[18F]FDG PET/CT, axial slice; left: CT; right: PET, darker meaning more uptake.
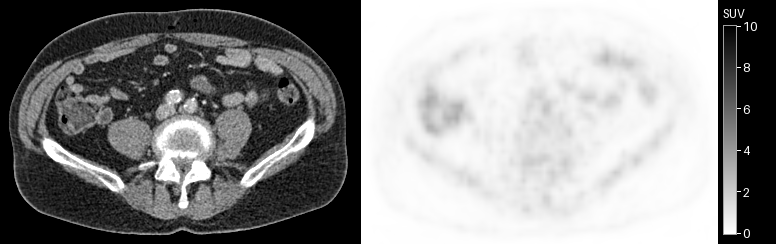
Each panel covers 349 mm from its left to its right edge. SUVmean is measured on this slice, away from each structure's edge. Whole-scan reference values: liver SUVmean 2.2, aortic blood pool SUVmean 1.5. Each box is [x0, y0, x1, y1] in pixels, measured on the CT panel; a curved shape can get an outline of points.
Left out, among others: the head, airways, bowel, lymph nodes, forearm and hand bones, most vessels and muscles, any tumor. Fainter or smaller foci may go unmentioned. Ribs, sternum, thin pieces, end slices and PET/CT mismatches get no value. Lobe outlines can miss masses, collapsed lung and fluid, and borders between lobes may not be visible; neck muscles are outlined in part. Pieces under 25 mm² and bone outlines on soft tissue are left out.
Lower abdomen, at the iliac crests.
On this slice:
Left common iliac artery: [183, 98, 196, 112]
Right common iliac artery: [165, 90, 181, 105]
Right common iliac vein: [156, 107, 167, 119]
Left deep back muscles: [191, 180, 239, 217]; SUVmean 0.6
Right deep back muscles: [127, 180, 176, 217]; SUVmean 0.8
Left gluteus medius: [271, 154, 301, 174]
Right gluteus medius: [62, 166, 104, 186]
Left psoas: [216, 110, 249, 157]; SUVmean 0.6
Right psoas: [110, 118, 149, 156]; SUVmean 0.6
Left ilium: outline 311,117 315,128 306,145 268,166 252,185 240,185 248,170 286,146 297,129; SUVmean 1.2
Right ilium: outline 43,137 55,141 79,160 116,175 124,184 121,193 113,191 89,171 54,160 43,149; SUVmean 1.2
Vertebrae (parts of two levels): outline 177,121 193,121 198,124 206,130 209,142 205,142 196,129 187,126 180,126 173,131 165,132 171,124 and outline 168,152 176,152 176,156 169,158 173,166 167,170 162,179 156,179 154,176 159,168 158,163 146,169 139,168 140,164 150,161 158,163 and [180, 154, 193, 156] and [193, 161, 210, 179] and [163, 169, 178, 180] and outline 191,169 199,172 204,179 193,180 184,186 187,205 180,206 182,186; SUVmean 1.5